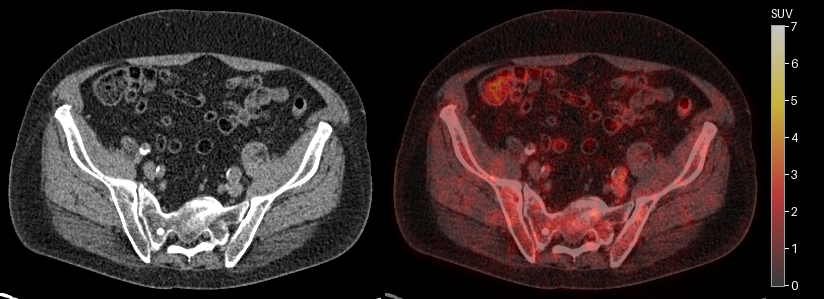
FDG PET/CT, axial view; CT on the left, PET fused with CT on the right.
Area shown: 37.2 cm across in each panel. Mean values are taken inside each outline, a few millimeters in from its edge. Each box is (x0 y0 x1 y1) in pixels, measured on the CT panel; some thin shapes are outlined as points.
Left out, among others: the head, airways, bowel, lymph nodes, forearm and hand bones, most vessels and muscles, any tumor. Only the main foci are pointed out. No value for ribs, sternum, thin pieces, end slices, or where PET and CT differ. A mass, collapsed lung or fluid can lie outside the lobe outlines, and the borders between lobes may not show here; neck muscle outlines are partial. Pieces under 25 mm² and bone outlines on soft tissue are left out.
Pelvis.
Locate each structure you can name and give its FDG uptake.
The left iliac artery is at (227 167 240 178). Right iliac artery at (140 142 150 154). Left iliac vein: (227 179 242 195). Right iliac vein: (143 161 154 175). Left paraspinal muscles (195 253 219 269): mean SUV 0.9. Right paraspinal muscles, (155 252 182 268), mean SUV 1.0. The left gluteus maximus is at (243 226 314 268), mean SUV 0.7. The right gluteus maximus is at (49 209 133 265), mean SUV 0.7. Left gluteus medius outline 334,153 339,153 342,171 333,206 270,234 260,234 258,230 267,213 289,196 316,185 328,171: mean SUV 1.0. Right gluteus medius (41 136 117 223): mean SUV 1.0. The left gluteus minimus is at outline 326,145 330,145 331,149 322,178 311,188 297,191 295,189 298,185 310,179 317,171. The right gluteus minimus is at outline 57,127 65,136 69,155 99,186 77,177 64,166 55,134, mean SUV 0.8. The left iliopsoas muscle is at (241 127 316 194), mean SUV 1.0. The right iliopsoas muscle is at (78 122 137 177), mean SUV 0.9. Left iliac bone, outline 321,121 327,122 331,131 323,142 316,171 303,183 286,189 270,202 245,251 233,266 226,266 224,253 246,217 251,199 270,193 297,171 314,143, mean SUV 1.8. Right iliac bone, outline 66,104 89,158 103,172 136,184 137,220 146,239 145,246 148,244 150,249 148,261 140,257 127,237 107,185 84,171 70,154 63,125 55,117 55,112, mean SUV 1.9. The sacrum is at (138 189 250 260), mean SUV 1.8.